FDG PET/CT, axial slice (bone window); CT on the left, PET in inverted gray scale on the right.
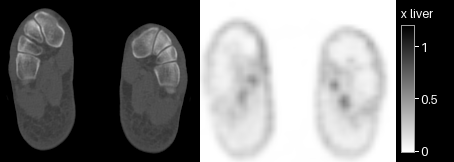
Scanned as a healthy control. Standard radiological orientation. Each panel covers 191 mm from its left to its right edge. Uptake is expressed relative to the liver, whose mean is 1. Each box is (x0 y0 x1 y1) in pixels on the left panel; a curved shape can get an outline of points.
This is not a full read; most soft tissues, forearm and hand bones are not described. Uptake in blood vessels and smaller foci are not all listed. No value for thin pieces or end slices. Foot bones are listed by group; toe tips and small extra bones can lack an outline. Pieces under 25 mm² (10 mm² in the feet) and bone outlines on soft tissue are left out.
The slice passes through the ankles or feet.
The left tarsal bones are at (132 27 179 93), mean uptake 0.1 times the liver's. The right tarsal bones are at (16 11 64 83), mean uptake 0.1 times the liver's.